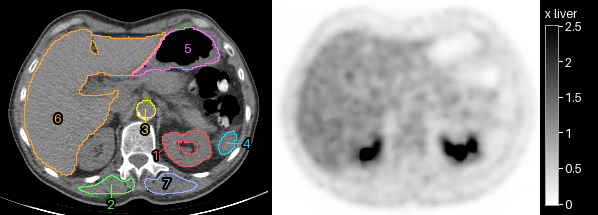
PET/CT with FDG, transverse slice; left: CT; right: PET, darker meaning more uptake.
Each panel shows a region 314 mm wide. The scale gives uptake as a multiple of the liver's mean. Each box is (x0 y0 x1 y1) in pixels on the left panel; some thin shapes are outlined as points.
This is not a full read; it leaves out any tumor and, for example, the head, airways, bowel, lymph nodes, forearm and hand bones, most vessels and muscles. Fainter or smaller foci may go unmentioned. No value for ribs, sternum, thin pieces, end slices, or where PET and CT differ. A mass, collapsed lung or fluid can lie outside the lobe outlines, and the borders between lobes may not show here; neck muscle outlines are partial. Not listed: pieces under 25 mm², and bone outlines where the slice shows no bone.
Abdominal level.
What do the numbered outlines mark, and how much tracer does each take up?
1: left kidney, mean uptake 1.9 times the liver's
2: right deep back muscles, mean uptake 0.4 times the liver's
3: aorta, mean uptake 0.8 times the liver's
4: spleen
5: stomach, mean uptake 0.3 times the liver's
6: liver, mean uptake on this slice 1.0 times the whole liver's mean
7: left deep back muscles, mean uptake 0.4 times the liver's
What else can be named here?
Left adrenal gland: (165 109 178 119)
Right adrenal gland: (107 114 113 122)
Right kidney: (77 127 114 170); mean uptake 2.0 times the liver's
Pancreas: (134 70 179 93) and (180 107 213 130) and (178 100 185 103); mean uptake 0.8 times the liver's
Inferior vena cava: (110 96 129 111); mean uptake 0.9 times the liver's
Portal and splenic vein: (95 86 113 93)
Vertebra: (119 122 168 179); mean uptake 0.9 times the liver's
Right ribs: (29 60 36 72) and (21 88 25 100) and (20 129 28 145) and (45 168 56 176) and (86 176 99 181)
Left ribs: (225 45 233 55) and (239 69 243 79) and (246 107 249 120) and (228 149 238 160) and (193 173 207 177)
Increased uptake in or close to the left kidney lies at (172 138 204 160); peak above 2.5 times the liver's mean, the top of the scale. On PET there is increased uptake at (87 141 108 161), in or next to the right kidney (peak above 2.5 times the liver's mean, the top of the scale).